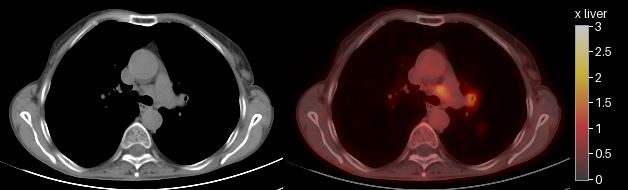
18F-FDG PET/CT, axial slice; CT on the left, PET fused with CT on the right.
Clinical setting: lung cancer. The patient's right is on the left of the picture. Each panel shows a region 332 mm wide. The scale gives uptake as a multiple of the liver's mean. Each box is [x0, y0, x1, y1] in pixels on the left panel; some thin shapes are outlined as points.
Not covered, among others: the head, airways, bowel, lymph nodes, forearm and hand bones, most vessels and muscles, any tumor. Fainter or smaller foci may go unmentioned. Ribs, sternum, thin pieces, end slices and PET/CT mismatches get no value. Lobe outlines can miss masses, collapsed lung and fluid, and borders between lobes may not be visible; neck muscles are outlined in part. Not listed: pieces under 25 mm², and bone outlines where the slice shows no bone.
The slice passes through the chest.
[{"structure": "left lower lobe", "location": "[153, 121, 212, 163]", "uptake": "mean uptake 0.2 times the liver's"}, {"structure": "right lower lobe", "location": "outline 133,103 137,104 137,115 125,126 114,152 109,157 96,165 83,166 66,156 81,149 93,135 114,122", "uptake": "mean uptake 0.2 times the liver's"}, {"structure": "left upper lobe", "location": "[149, 23, 238, 151]", "uptake": "mean uptake 0.1 times the liver's"}, {"structure": "right upper lobe", "location": "[46, 21, 150, 154]", "uptake": "mean uptake 0.1 times the liver's"}, {"structure": "aorta", "location": "[130, 49, 157, 79] and [140, 109, 161, 130]", "uptake": "mean uptake 0.7 times the liver's"}, {"structure": "pulmonary artery", "location": "[157, 81, 167, 97]"}, {"structure": "left deep back muscles", "location": "[141, 164, 168, 176]"}, {"structure": "right deep back muscles", "location": "[109, 163, 132, 176]"}, {"structure": "left scapula", "location": "[222, 114, 261, 162]"}, {"structure": "right scapula", "location": "[21, 112, 55, 161]"}, {"structure": "sternum", "location": "[130, 15, 156, 25]"}, {"structure": "vertebra", "location": "[122, 123, 150, 148] and [122, 154, 160, 168]", "uptake": "mean uptake 0.6 times the liver's"}, {"structure": "right ribs", "location": "[71, 22, 94, 45] and [41, 83, 49, 102] and [41, 121, 49, 140] and [60, 155, 82, 171]"}, {"structure": "left ribs", "location": "[201, 33, 222, 52] and [239, 97, 244, 117] and [226, 130, 237, 147] and [183, 159, 209, 169]"}]
Focal uptake in the chest, left of the midline, next to the pulmonary artery, at [149, 86, 154, 95]: peak uptake 1.7 times the liver's mean. A focus of increased uptake lies in the chest, left of the midline, at [182, 94, 187, 104]; peak uptake 1.6 times the liver's mean.